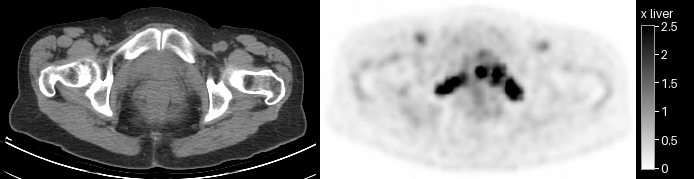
PET/CT with FDG, axial slice; left: CT; right: PET, darker meaning more uptake.
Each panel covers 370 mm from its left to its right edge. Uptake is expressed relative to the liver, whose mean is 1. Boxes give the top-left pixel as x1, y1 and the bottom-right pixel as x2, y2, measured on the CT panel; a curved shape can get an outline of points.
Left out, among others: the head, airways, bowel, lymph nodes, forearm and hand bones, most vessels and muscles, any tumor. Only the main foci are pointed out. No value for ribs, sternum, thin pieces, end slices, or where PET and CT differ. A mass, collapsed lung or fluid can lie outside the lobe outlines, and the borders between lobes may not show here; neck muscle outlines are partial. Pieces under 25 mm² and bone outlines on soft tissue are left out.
Pelvis.
The urinary bladder is at x1=143 y1=51 x2=182 y2=78, peak above 2.5 times the liver's mean, the top of the scale. Left femoral artery: x1=219 y1=42 x2=227 y2=50. The right femoral artery is at x1=94 y1=35 x2=102 y2=43. Left femoral vein at x1=212 y1=44 x2=219 y2=50. The left gluteus maximus is at x1=173 y1=109 x2=275 y2=156, mean uptake 0.3 times the liver's. Right gluteus maximus, outline 41,98 77,108 96,122 132,139 137,144 136,152 115,152 75,135 41,109, mean uptake 0.3 times the liver's. The right gluteus medius is at x1=31 y1=59 x2=40 y2=76. The left iliopsoas is at x1=229 y1=49 x2=254 y2=66, mean uptake 0.3 times the liver's. Right iliopsoas x1=70 y1=39 x2=94 y2=54: mean uptake 0.4 times the liver's. Left acetabulum and ischium x1=204 y1=78 x2=231 y2=122: mean uptake 0.3 times the liver's. Left pubic bone x1=162 y1=29 x2=193 y2=62: mean uptake 0.5 times the liver's. Right acetabulum and ischium x1=86 y1=59 x2=112 y2=115: mean uptake 0.4 times the liver's. Right pubic bone, x1=114 y1=29 x2=159 y2=59, mean uptake 0.6 times the liver's. Left femur, x1=221 y1=68 x2=284 y2=104, mean uptake 0.2 times the liver's. Right femur x1=39 y1=58 x2=100 y2=96: mean uptake 0.3 times the liver's.
On PET there is increased uptake at x1=155 y1=66 x2=167 y2=77 and x1=171 y1=66 x2=184 y2=84, in or next to the urinary bladder (brightest of these: peak above 2.5 times the liver's mean, the top of the scale).
There is increased uptake at x1=116 y1=75 x2=145 y2=93 and x1=185 y1=79 x2=201 y2=99 (brightest of these: peak above 2.5 times the liver's mean, the top of the scale).